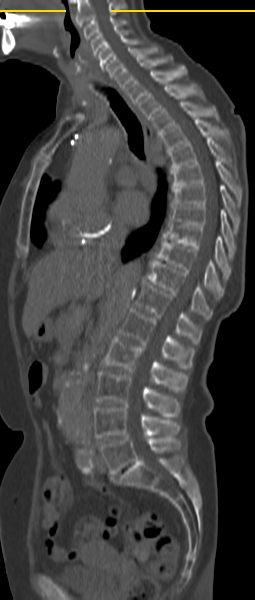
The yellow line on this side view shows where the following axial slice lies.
Level: C2.
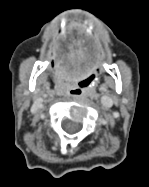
Axial CT, soft-tissue window.
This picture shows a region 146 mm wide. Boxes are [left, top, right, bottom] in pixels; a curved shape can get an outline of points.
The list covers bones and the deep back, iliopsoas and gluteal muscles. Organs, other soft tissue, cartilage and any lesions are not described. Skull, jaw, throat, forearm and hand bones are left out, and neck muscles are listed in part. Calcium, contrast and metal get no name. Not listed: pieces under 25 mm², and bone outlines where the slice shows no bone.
The C2 vertebra is at [49, 103, 96, 153].